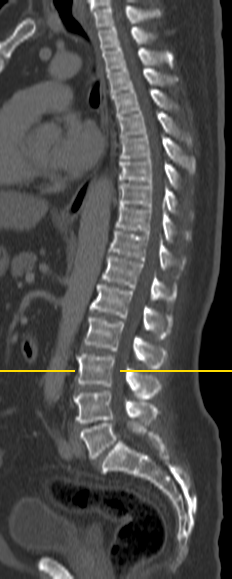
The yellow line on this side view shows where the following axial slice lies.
The line runs through the body of L3.
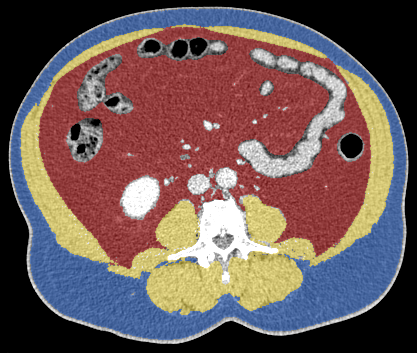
CT, axial slice, soft-tissue window, with three tissues tinted.
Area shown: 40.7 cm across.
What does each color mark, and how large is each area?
Blue: subcutaneous fat, 257 cm²
Red: visceral fat, 409 cm²
Yellow: skeletal muscle, 205 cm²